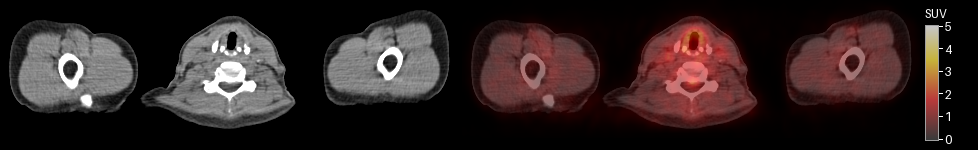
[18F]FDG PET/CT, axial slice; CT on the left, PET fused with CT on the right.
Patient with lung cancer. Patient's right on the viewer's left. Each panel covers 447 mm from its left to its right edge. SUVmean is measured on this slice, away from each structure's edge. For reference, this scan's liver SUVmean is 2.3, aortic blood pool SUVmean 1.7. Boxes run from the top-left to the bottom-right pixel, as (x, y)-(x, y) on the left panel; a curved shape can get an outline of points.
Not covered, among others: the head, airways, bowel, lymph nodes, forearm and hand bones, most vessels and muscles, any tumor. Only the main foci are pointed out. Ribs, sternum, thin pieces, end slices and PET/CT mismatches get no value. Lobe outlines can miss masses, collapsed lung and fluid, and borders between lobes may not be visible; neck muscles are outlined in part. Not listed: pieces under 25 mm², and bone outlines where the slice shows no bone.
The slice passes through the middle of the neck.
Structures:
- Left deep back muscles (part): (236, 94)-(254, 108)
- Right deep back muscles (part): (196, 95)-(222, 110)
- Left humerus: (377, 47)-(402, 80); SUVmean 0.6
- Right humerus: (59, 53)-(83, 89); SUVmean 0.6
- Right scapula: (81, 95)-(91, 106)
- Cervical vertebrae (parts of two levels): (221, 61)-(242, 70) and outline (218, 67) (227, 77) (232, 78) (245, 69) (242, 80) (219, 80) (219, 89) (231, 94) (246, 81) (254, 81) (254, 90) (244, 88) (229, 99) (218, 91) (209, 93) (204, 90) (204, 81) (214, 80)